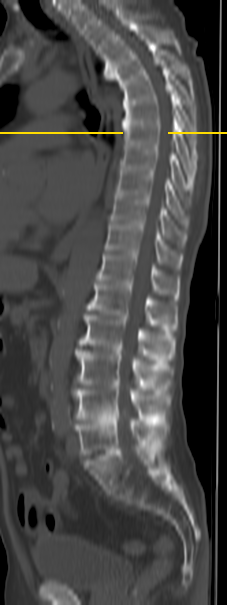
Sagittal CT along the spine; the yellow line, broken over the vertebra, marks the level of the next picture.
The slice is at T7.
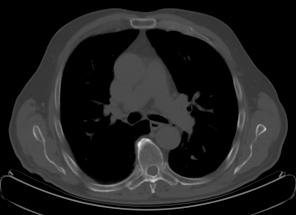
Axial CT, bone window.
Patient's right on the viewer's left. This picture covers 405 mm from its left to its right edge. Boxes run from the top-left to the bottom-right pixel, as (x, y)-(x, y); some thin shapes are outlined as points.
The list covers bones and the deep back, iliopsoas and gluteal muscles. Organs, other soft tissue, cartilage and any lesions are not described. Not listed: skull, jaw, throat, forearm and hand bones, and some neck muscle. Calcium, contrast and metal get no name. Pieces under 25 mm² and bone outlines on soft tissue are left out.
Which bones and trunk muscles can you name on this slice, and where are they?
Anatomy:
Part of T6: (150, 183)-(155, 190)
T7: outline (147, 141) (151, 141) (160, 150) (162, 170) (176, 184) (158, 179) (154, 182) (143, 181) (132, 189) (128, 187) (142, 171) (137, 158) (140, 149)
Left rib 3: (190, 32)-(214, 46)
Left rib 4: (234, 78)-(241, 99)
Left rib 5: (237, 112)-(244, 130)
Left rib 6: (225, 144)-(238, 168)
Left rib 7: outline (166, 162) (174, 174) (182, 178) (203, 179) (202, 181) (204, 182) (196, 184) (183, 184) (178, 182) (164, 170)
Right rib 4: (55, 74)-(60, 108)
Right rib 5: (55, 122)-(63, 140)
Right rib 6: (63, 154)-(77, 175)
Right rib 7: outline (136, 166) (139, 173) (126, 186) (118, 190) (97, 191) (90, 188) (93, 187) (92, 184) (113, 185) (120, 183) (133, 173)
Sternum: (130, 18)-(156, 27)
Left scapula: outline (258, 124) (263, 125) (265, 130) (257, 136) (252, 144) (249, 158) (234, 173) (235, 168) (241, 164) (250, 153) (250, 145) (255, 138) (255, 130)
Right scapula: outline (35, 125) (40, 129) (44, 138) (44, 147) (47, 156) (61, 167) (65, 173) (60, 171) (46, 157) (42, 142) (33, 134) (33, 127)
Left paraspinal muscles: (157, 182)-(181, 194)
Right paraspinal muscles: (125, 184)-(149, 196)